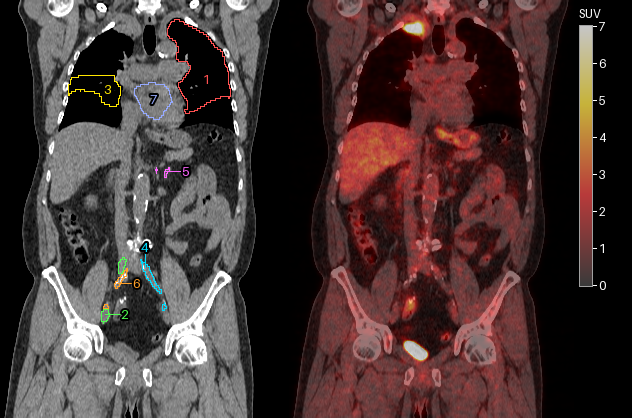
FDG PET/CT, coronal slice; CT on the left, PET fused with CT on the right.
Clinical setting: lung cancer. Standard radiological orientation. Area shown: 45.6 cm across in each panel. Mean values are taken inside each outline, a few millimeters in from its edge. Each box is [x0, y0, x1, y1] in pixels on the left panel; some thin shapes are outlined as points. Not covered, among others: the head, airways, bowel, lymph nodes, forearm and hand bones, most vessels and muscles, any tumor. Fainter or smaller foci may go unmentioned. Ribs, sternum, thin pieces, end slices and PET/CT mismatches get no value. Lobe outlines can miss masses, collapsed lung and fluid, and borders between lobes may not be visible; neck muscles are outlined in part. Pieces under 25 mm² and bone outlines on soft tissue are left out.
The plane lies in the middle of the trunk.
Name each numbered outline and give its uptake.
1: left upper lobe, SUVmean about 0.5
2: right iliac vein, SUVmean about 1.2
3: right middle lobe, SUVmean about 0.6
4: left iliac artery
5: left adrenal gland
6: right iliac artery
7: left atrium, SUVmean about 1.5
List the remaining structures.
Urinary bladder: [115, 341, 137, 357]; peak over SUV 7, where the scale ends
Right kidney: [85, 195, 96, 205]
Liver: [50, 122, 121, 203] and [131, 139, 133, 145]; SUVmean about 2.6
Left lower lobe: [181, 97, 233, 130]; SUVmean about 0.2
Right lower lobe: [59, 90, 120, 128]; SUVmean about 0.5
Right upper lobe: [71, 30, 131, 76]; SUVmean about 0.5
Pancreas: [164, 148, 192, 160]; SUVmean about 1.9
Stomach: [150, 131, 191, 147]; SUVmean about 2.4; within 1 cm of its outline or inside it: peak SUV 4.1 in this picture
Myocardium: [157, 99, 183, 126]; SUVmean about 0.9
Right atrium: [121, 99, 140, 121]; SUVmean about 1.1
Left ventricle: [159, 103, 173, 121]
Aorta: [132, 169, 149, 230] and [156, 41, 175, 55]; SUVmean about 1.6
Left iliac vein: [128, 259, 141, 275] and [162, 309, 169, 323]; SUVmean about 1.5
Inferior vena cava: [115, 114, 138, 243]; SUVmean about 1.3
Portal and splenic vein: [164, 156, 172, 160]
Pulmonary artery: [127, 62, 177, 80]; SUVmean about 1.4
Left gluteus medius: [217, 289, 236, 344]; SUVmean about 1.1
Right gluteus medius: [29, 291, 47, 336]; SUVmean about 0.9
Left gluteus minimus: [207, 294, 224, 350]; SUVmean about 1.0
Right gluteus minimus: [47, 283, 61, 331]; SUVmean about 1.0
Left iliopsoas: [162, 257, 213, 321] and [200, 356, 215, 391]; SUVmean about 1.0
Right iliopsoas: [60, 262, 106, 321] and [52, 358, 66, 387]; SUVmean about 0.9
Left ilium and acetabulum: outline 220,270 230,278 215,292 208,307 208,312 201,322 201,335 185,336 178,342 175,340 166,355 165,341 170,328 174,324 187,321 192,316 206,297 207,292 211,290 211,285; SUVmean about 1.2
Left pubic bone: [143, 367, 150, 385]; SUVmean about 1.2
Right ilium and acetabulum: outline 49,266 55,268 67,301 75,314 82,321 95,324 100,328 100,333 102,334 102,350 100,353 95,350 94,343 91,340 88,342 86,338 71,335 68,331 67,319 59,303 56,289 47,277 42,275 43,270; SUVmean about 1.3
Right pubic bone: [115, 367, 124, 385]; SUVmean about 1.4
Left clavicle: [190, 0, 197, 8]
Right clavicle: [96, 2, 105, 12]
Left femur: [175, 336, 206, 365]; SUVmean about 0.6
Right femur: [63, 334, 91, 361]; SUVmean about 0.7
Left humerus: [226, 0, 247, 10]; SUVmean about 0.5
Right humerus: [48, 0, 72, 16]; SUVmean about 0.5
Vertebrae (parts of four levels): [138, 0, 160, 10] and [148, 11, 154, 12] and [143, 240, 149, 243] and [143, 246, 150, 248]; SUVmean about 1.7
Right ribs: [103, 22, 113, 31] and [85, 37, 94, 46] and [73, 52, 79, 59] and [68, 66, 72, 74] and [63, 82, 67, 91] and [63, 97, 67, 106] and [57, 112, 63, 123] and [49, 141, 53, 153] and [46, 171, 49, 181]
Left ribs: [185, 19, 196, 27] and [207, 34, 214, 40] and [223, 49, 228, 57] and [228, 64, 233, 72] and [230, 81, 235, 91] and [231, 101, 236, 111] and [233, 122, 238, 134] and [236, 150, 239, 160] and [239, 178, 241, 188]
Focal uptake in the lower neck or upper chest, right of the midline, next to the right upper lobe, at [113, 21, 134, 35]: peak over SUV 7, where the scale ends.